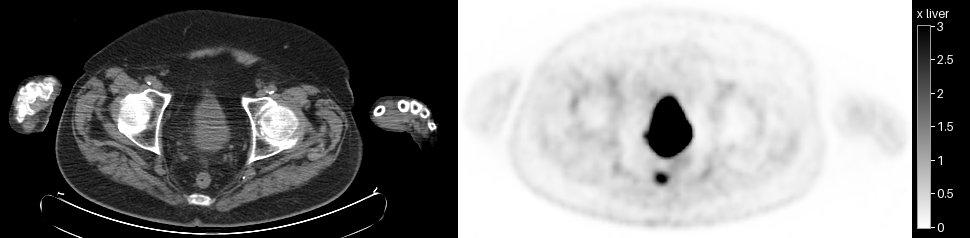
18F-FDG PET/CT, axial view; left: CT; right: PET, darker meaning more uptake.
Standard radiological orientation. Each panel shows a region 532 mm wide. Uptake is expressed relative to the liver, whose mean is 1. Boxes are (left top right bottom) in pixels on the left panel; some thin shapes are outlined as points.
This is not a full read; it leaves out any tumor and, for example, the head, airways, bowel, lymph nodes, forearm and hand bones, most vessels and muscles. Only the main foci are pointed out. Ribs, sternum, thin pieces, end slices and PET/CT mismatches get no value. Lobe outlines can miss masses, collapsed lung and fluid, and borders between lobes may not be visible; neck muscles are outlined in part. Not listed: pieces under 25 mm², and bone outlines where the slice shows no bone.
Pelvic level.
Outlined structures:
Urinary bladder: (192 95 228 149); peak above 3 times the liver's mean, the top of the scale
Left external iliac or femoral artery: (265 85 276 93)
Right external iliac or femoral artery: (145 76 154 84)
Left external iliac or femoral vein: (256 89 265 97)
Right external iliac or femoral vein: (152 80 161 90)
Left gluteus maximus: outline 319,159 328,159 329,163 302,183 236,207 220,206 223,199 253,181 282,168; mean uptake 0.4 times the liver's
Right gluteus maximus: outline 85,147 122,156 173,190 178,197 177,202 166,202 115,180 87,159 84,154; mean uptake 0.4 times the liver's
Left gluteus medius: (313 153 322 157)
Right gluteus medius: (73 95 101 145); mean uptake 0.4 times the liver's
Left gluteus minimus: (300 116 319 148)
Right gluteus minimus: outline 99,94 104,97 106,113 125,140 111,136 99,122 96,115; mean uptake 0.4 times the liver's
Left iliopsoas: (276 88 307 103); mean uptake 0.4 times the liver's
Right iliopsoas: (113 73 144 92); mean uptake 0.6 times the liver's
Left hip bone around the acetabulum: (243 98 295 162); mean uptake 0.4 times the liver's
Right ilium and acetabulum: (119 89 170 153); mean uptake 0.6 times the liver's
Coccyx or lowest sacrum: (188 195 212 204)
Left femur: (261 106 299 140); mean uptake 0.1 times the liver's
Right femur: (120 100 148 128)
There is increased uptake at (198 173 209 183) (peak above 3 times the liver's mean, the top of the scale).